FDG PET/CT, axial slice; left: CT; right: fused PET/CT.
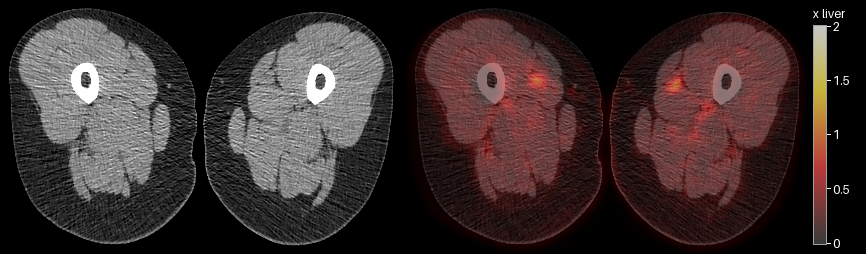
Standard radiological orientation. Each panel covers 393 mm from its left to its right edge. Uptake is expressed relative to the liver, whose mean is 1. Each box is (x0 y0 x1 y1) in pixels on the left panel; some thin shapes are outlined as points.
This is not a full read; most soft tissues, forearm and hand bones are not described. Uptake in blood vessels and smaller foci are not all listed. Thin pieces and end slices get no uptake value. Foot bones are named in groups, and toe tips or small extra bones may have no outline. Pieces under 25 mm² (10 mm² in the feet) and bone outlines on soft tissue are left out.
The slice passes through the thighs.
The left femur is at (306 63 335 104), mean uptake 0.2 times the liver's. Right femur (71 62 99 103): mean uptake 0.2 times the liver's.